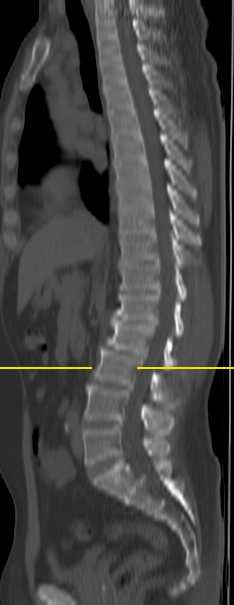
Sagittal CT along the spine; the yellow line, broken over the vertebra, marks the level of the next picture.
The line crosses the L3 vertebral body.
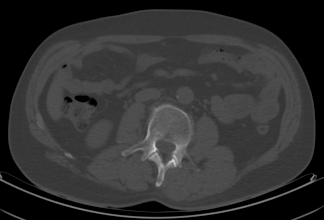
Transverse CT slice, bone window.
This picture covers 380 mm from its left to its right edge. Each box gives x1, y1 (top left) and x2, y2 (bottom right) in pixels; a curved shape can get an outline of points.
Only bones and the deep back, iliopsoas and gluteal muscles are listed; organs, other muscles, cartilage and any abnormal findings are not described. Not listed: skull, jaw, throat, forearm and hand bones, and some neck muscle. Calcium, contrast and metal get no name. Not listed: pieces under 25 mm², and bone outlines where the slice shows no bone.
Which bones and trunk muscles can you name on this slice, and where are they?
The part of L2 is at outline 155,153 164,166 172,159 175,163 175,166 165,169 162,181 158,186 156,185 158,167 149,158. L3 at x1=122 y1=105 x2=191 y2=167. The right rib 12 is at x1=65 y1=154 x2=72 y2=158. Left paraspinal muscles: x1=166 y1=164 x2=231 y2=198. Right paraspinal muscles at x1=92 y1=156 x2=152 y2=189. Left psoas muscle at x1=193 y1=118 x2=216 y2=158. Right psoas muscle at x1=117 y1=104 x2=143 y2=143.